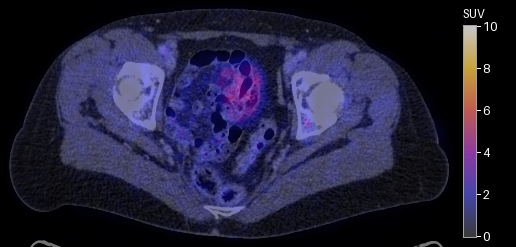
[18F]FDG PET/CT, axial view; fused image.
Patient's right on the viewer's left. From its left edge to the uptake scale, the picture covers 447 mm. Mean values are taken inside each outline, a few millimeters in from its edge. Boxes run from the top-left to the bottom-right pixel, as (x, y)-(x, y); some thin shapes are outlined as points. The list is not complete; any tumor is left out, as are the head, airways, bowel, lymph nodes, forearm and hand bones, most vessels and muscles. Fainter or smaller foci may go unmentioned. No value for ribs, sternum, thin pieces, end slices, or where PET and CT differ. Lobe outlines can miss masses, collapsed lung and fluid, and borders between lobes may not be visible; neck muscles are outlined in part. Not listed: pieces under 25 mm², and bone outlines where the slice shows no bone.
Pelvis.
On this slice:
- Left external iliac or femoral artery: (297, 50)-(306, 58)
- Right external iliac or femoral artery: (158, 44)-(166, 54)
- Left external iliac or femoral vein: (284, 56)-(297, 74)
- Right external iliac or femoral vein: (164, 51)-(176, 69)
- Left gluteus maximus: outline (383, 133) (387, 135) (391, 155) (387, 166) (371, 174) (318, 187) (271, 214) (254, 218) (247, 215) (247, 210) (272, 182) (320, 156); SUVmean about 0.8
- Right gluteus maximus: outline (72, 124) (91, 128) (170, 173) (196, 199) (202, 210) (200, 214) (187, 217) (117, 175) (74, 163) (67, 157) (64, 147) (67, 125); SUVmean about 0.8
- Left gluteus medius: (351, 71)-(394, 140); SUVmean about 1.2
- Right gluteus medius: (58, 55)-(91, 124); SUVmean about 1.0
- Left gluteus minimus: outline (358, 70) (362, 71) (365, 81) (362, 112) (350, 129) (332, 134) (351, 109); SUVmean about 1.2
- Right gluteus minimus: (92, 65)-(125, 120); SUVmean about 1.1
- Left iliopsoas: (301, 45)-(345, 70); SUVmean about 1.1
- Right iliopsoas: (117, 32)-(160, 63); SUVmean about 1.0
- Left ilium and acetabulum: (291, 71)-(336, 138); SUVmean about 1.5
- Right ilium and acetabulum: (115, 62)-(163, 129); SUVmean about 1.3
- Sacrum: (204, 205)-(242, 217)
- Left femur: (306, 80)-(344, 116); SUVmean about 0.7
- Right femur: (119, 77)-(140, 98)